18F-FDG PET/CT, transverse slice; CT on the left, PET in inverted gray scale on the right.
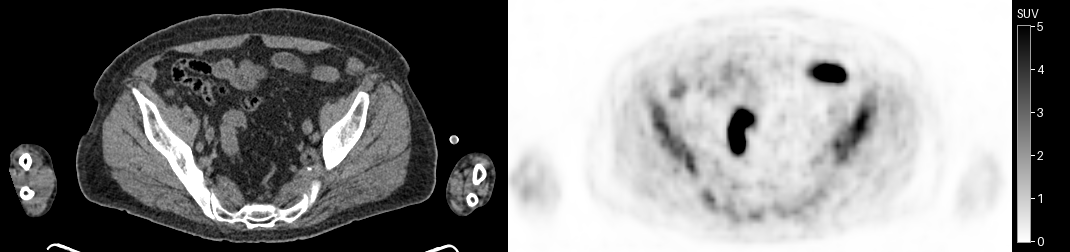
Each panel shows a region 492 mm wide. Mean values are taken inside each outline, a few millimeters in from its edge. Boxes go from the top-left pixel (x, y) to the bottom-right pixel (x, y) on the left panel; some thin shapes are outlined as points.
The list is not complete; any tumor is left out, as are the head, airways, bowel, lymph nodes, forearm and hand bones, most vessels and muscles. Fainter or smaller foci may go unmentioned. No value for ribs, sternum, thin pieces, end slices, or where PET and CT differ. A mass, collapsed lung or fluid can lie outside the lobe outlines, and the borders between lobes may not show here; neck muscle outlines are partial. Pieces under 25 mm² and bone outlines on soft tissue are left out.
Pelvic level.
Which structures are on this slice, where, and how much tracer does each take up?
Left iliac artery at (313, 131) to (319, 139). The right iliac artery is at (196, 142) to (202, 150). Left iliac vein: (302, 119) to (312, 133). The right iliac vein is at (205, 126) to (213, 139). Left gluteus maximus, outline (397, 159) (406, 163) (406, 173) (389, 192) (347, 205) (315, 221) (305, 218) (337, 186), mean SUV 0.7. Right gluteus maximus, outline (113, 171) (124, 171) (173, 191) (198, 206) (215, 224) (205, 224) (136, 198) (114, 179), mean SUV 0.8. The left gluteus medius is at outline (390, 94) (395, 94) (403, 105) (406, 119) (403, 147) (378, 164) (347, 176) (340, 175) (384, 132) (388, 118) (385, 103), mean SUV 0.8. Right gluteus medius outline (117, 106) (124, 113) (125, 135) (160, 168) (175, 177) (178, 182) (175, 185) (144, 173) (114, 167) (108, 162) (103, 148) (105, 122): mean SUV 0.8. The left gluteus minimus is at outline (379, 94) (386, 94) (381, 127) (366, 147) (351, 156) (351, 149) (370, 122) (371, 102), mean SUV 1.0. Right gluteus minimus, outline (125, 99) (135, 103) (142, 130) (167, 164) (153, 158) (128, 132) (123, 107), mean SUV 1.0. The left iliopsoas muscle is at outline (360, 80) (369, 88) (357, 93) (352, 104) (336, 121) (322, 127) (319, 122) (322, 106) (349, 93), mean SUV 1.1. Right iliopsoas muscle, (143, 89) to (196, 141), mean SUV 1.0. The left iliac bone is at (323, 93) to (367, 168) and (311, 183) to (318, 201), mean SUV 3.4. The right iliac bone is at outline (133, 89) (155, 105) (162, 121) (189, 146) (193, 165) (201, 173) (202, 187) (209, 191) (209, 210) (203, 210) (168, 159) (146, 135) (142, 109), mean SUV 2.9. Sacrum, (211, 194) to (307, 227), mean SUV 1.4.
There is also increased uptake at (304, 63) to (337, 82) (peak above the display maximum of SUV 5), outside the named organs. Uptake is also increased at (220, 109) to (245, 154) (peak above the display maximum of SUV 5).